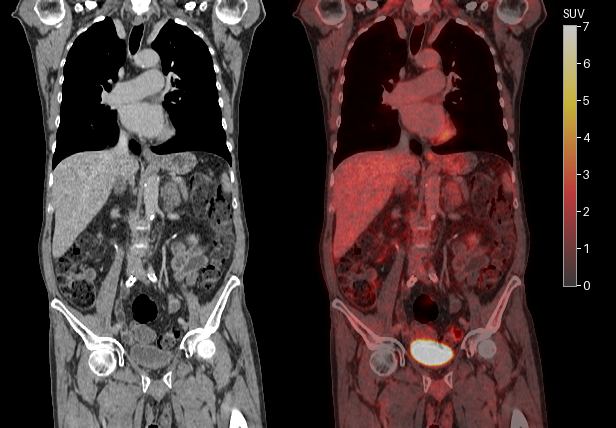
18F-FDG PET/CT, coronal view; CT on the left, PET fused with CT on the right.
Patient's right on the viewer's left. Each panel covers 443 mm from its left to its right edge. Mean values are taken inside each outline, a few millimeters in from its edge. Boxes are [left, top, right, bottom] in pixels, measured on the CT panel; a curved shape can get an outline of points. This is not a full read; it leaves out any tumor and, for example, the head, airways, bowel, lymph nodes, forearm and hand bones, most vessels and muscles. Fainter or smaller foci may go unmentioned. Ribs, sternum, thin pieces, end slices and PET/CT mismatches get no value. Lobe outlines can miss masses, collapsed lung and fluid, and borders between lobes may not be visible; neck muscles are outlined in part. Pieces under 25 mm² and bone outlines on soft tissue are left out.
The plane lies in the middle of the trunk.
| Structure | Location | Uptake |
|---|---|---|
| left adrenal gland | [165, 197, 170, 207] | - |
| right adrenal gland | [114, 182, 122, 194] | - |
| urinary bladder | [128, 336, 172, 367] | peak above SUV 7, the top of the scale |
| left kidney | [187, 233, 197, 241] | - |
| right kidney | [97, 233, 101, 237] | - |
| liver | [52, 150, 117, 256] and [130, 156, 137, 170] | SUVmean 2.1 |
| left lower lobe | [151, 113, 230, 164] | SUVmean 0.2, well below the liver |
| right lower lobe | [52, 113, 118, 166] and [129, 141, 139, 153] | SUVmean 0.2, well below the liver |
| right middle lobe | [60, 99, 115, 117] | SUVmean 0.3, well below the liver |
| left upper lobe | [151, 21, 219, 125] | SUVmean 0.3, well below the liver |
| right upper lobe | [62, 17, 124, 106] | SUVmean 0.3, well below the liver |
| pancreas | [180, 182, 186, 196] | - |
| spleen | [221, 171, 228, 189] | - |
| stomach | [159, 152, 195, 174] | SUVmean 1.7, below the liver |
| myocardium | [158, 126, 173, 142] | - |
| left atrium | [121, 103, 163, 136] | SUVmean 1.5, below the liver |
| aorta | [143, 173, 158, 219] and [135, 51, 159, 67] | SUVmean 1.5, below the liver |
| left common iliac artery | [148, 265, 156, 281] | - |
| left iliac artery | [178, 317, 183, 322] | - |
| right iliac artery | [125, 276, 134, 286] and [116, 323, 120, 328] | - |
| left common iliac vein | [135, 267, 148, 284] | - |
| left iliac vein | [182, 323, 186, 329] | - |
| right common iliac vein | [125, 265, 136, 275] | - |
| right external iliac vein | [111, 327, 118, 333] | - |
| inferior vena cava | [110, 133, 133, 187] and [128, 252, 139, 264] | SUVmean 1.6, below the liver |
| portal and splenic vein | [173, 176, 183, 181] | - |
| pulmonary artery | [109, 71, 163, 102] | SUVmean 1.4, below the liver |
| left gluteus medius | [232, 300, 242, 329] | SUVmean 0.7 |
| right gluteus medius | [55, 325, 61, 352] | SUVmean 0.9 |
| left gluteus minimus | [223, 295, 236, 337] | SUVmean 0.6 |
| right gluteus minimus | [56, 312, 73, 352] | SUVmean 0.8 |
| left iliopsoas | outline 223,283 223,292 203,324 193,328 189,326 189,312 182,291 186,289 192,293 197,298 197,303 202,306 215,296 215,293 and [215, 347, 228, 388] | SUVmean 0.8 |
| right iliopsoas | outline 116,255 119,255 120,262 116,288 108,317 109,331 108,335 98,335 80,322 70,311 70,308 81,313 93,313 95,311 98,293 and [78, 375, 94, 401] | SUVmean 0.9 |
| left ilium and acetabulum | outline 231,276 236,276 239,282 228,291 216,329 203,335 197,348 195,346 190,356 185,356 180,346 182,338 189,330 197,329 198,327 200,329 204,328 210,313 215,309 | SUVmean 1.0 |
| left pubic bone | [164, 372, 170, 388] | - |
| right ilium and acetabulum | outline 53,298 58,298 67,311 72,313 93,334 96,336 108,336 116,340 122,347 122,365 120,365 117,356 112,356 108,352 102,352 101,350 90,350 67,317 58,309 52,307 | SUVmean 0.9 |
| right pubic bone | [141, 375, 148, 391] | - |
| left clavicle | [185, 2, 194, 10] | - |
| right clavicle | [85, 0, 95, 8] | - |
| left femur | [196, 340, 214, 358] and [229, 407, 246, 427] | SUVmean 0.3 |
| right femur | [88, 347, 115, 376] | SUVmean 0.4 |
| left humerus | [215, 0, 246, 23] | SUVmean 0.3 |
| right humerus | [34, 0, 64, 23] | SUVmean 0.5 |
| left scapula | [200, 2, 205, 10] | - |
| right scapula | [75, 4, 81, 10] and [56, 23, 61, 25] | - |
| vertebrae (parts of three levels) | [131, 0, 150, 10] and [137, 11, 141, 12] and [135, 227, 145, 230] and [134, 240, 145, 247] | SUVmean 1.8 |
| right ribs | [93, 17, 103, 22] and [77, 28, 86, 35] and [67, 43, 72, 50] and [60, 60, 64, 67] and [60, 77, 62, 83] and [57, 94, 61, 102] and [56, 116, 59, 127] and [52, 141, 55, 151] and [49, 173, 51, 185] and [48, 203, 52, 209] | - |
| left ribs | [175, 19, 185, 23] and [194, 32, 202, 37] and [209, 49, 213, 53] and [214, 66, 217, 72] and [217, 83, 219, 89] and [218, 98, 222, 106] and [221, 118, 225, 129] and [227, 143, 230, 151] and [231, 171, 232, 181] and [232, 197, 236, 205] | - |